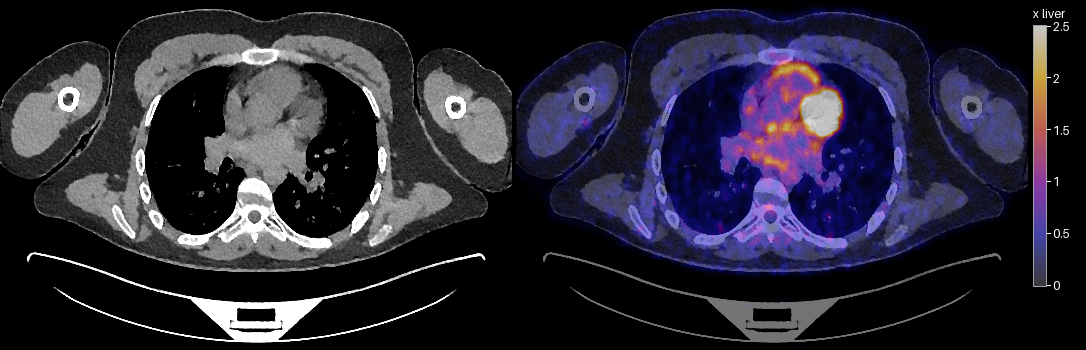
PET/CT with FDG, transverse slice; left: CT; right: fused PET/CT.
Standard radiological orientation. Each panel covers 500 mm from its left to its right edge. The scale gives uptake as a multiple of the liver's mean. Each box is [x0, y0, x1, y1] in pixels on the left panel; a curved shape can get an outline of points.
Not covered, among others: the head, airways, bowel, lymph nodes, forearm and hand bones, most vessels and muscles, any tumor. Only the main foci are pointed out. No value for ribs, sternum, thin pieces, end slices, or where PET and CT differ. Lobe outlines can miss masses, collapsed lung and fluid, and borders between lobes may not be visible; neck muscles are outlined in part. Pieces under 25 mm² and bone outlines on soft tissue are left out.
Thoracic level.
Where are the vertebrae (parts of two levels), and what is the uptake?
At [241, 179, 269, 194] and outline 238,196 245,204 254,201 266,205 266,217 286,238 279,240 268,230 261,229 255,232 242,230 231,240 222,241 221,235 241,220 and [252, 235, 257, 243]; about 0.7 x liver.
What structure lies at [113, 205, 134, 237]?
Right scapula.
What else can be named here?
Aorta: [244, 98, 278, 128] and [264, 164, 286, 186]; about 0.9 x liver
Right ribs: [146, 96, 160, 126] and [137, 150, 143, 173] and [140, 183, 150, 203] and [221, 206, 239, 228] and [149, 211, 162, 227] and [178, 233, 212, 244]
Sternum: [242, 48, 278, 64]
Heart muscle: [291, 99, 314, 119]; peak above the display maximum of 2.5 x liver
Lower lobe of the right lung: [152, 167, 243, 235]; about 0.3 x liver
Left atrium: [238, 127, 294, 162]; about 0.9 x liver
Right atrium: [224, 93, 239, 118]
Middle lobe of the right lung: [195, 139, 206, 168] and [210, 116, 223, 137]
Lower lobe of the left lung: [273, 175, 366, 238]; about 0.3 x liver
Left ribs: [363, 87, 379, 116] and [378, 147, 385, 172] and [371, 183, 380, 204] and outline 271,206 295,233 311,239 328,239 330,246 303,246 288,237 270,217 and [352, 211, 368, 232]
Left scapula: [370, 227, 389, 244]
Upper lobe of the left lung: [305, 63, 378, 197]; about 0.2 x liver
Right ventricle: [257, 67, 300, 101]; about 1.0 x liver
Left humerus: [445, 95, 466, 118]; about 0.1 x liver
Right paraspinal muscles: [214, 233, 251, 253]; about 0.5 x liver
Right humerus: [58, 86, 79, 111]; about 0.2 x liver
Left paraspinal muscles: [260, 233, 291, 253]; about 0.5 x liver
Upper lobe of the right lung: [144, 66, 231, 189]; about 0.2 x liver